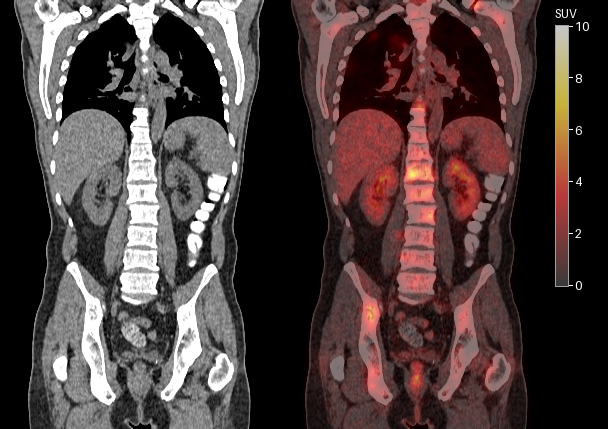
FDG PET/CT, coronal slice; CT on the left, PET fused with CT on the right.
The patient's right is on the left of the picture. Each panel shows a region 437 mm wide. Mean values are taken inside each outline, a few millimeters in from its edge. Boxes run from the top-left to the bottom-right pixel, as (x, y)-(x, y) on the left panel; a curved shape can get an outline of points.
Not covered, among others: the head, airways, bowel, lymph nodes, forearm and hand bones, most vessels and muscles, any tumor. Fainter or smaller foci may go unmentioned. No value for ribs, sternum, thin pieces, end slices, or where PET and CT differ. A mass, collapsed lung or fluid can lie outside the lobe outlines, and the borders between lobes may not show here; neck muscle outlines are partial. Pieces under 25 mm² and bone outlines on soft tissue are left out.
The plane lies in the back part of the trunk.
Left kidney, (165, 159)-(202, 220), SUVmean 3.0. Right kidney, (81, 165)-(121, 224), SUVmean 2.5. The liver is at (55, 111)-(123, 203), SUVmean 2.3. Left lower lobe (165, 81)-(226, 130): SUVmean 0.8. Right lower lobe (60, 79)-(133, 136) and (124, 88)-(131, 91): SUVmean 0.8. Left upper lobe, (154, 13)-(218, 85), SUVmean 0.6. Right upper lobe (67, 15)-(135, 80): SUVmean 0.6. The spleen is at (166, 118)-(231, 173), SUVmean 2.0. The stomach is at (165, 131)-(184, 149), SUVmean 2.2. The aorta is at (151, 99)-(165, 140) and (154, 52)-(167, 66), SUVmean 1.5. The pulmonary artery is at (164, 67)-(179, 76). Left gluteus maximus: (214, 410)-(218, 421). Right gluteus maximus (51, 382)-(66, 426) and (44, 320)-(53, 357): SUVmean 0.6. Left gluteus medius (199, 275)-(232, 351): SUVmean 0.8. The right gluteus medius is at (54, 272)-(79, 340), SUVmean 0.6. Left gluteus minimus (197, 303)-(210, 347): SUVmean 0.8. Right gluteus minimus at (79, 311)-(83, 329). Left psoas, (157, 187)-(175, 278), SUVmean 0.8. Left iliopsoas (175, 272)-(200, 302): SUVmean 0.9. The right psoas is at (105, 193)-(126, 269), SUVmean 0.8. The right iliacus is at (81, 268)-(101, 295), SUVmean 1.2. The left ilium, acetabulum and ischium are at outline (208, 264) (212, 264) (217, 271) (210, 275) (209, 280) (196, 294) (193, 307) (196, 332) (198, 333) (198, 355) (188, 365) (179, 389) (170, 400) (165, 400) (162, 398) (161, 392) (166, 384) (171, 381) (174, 352) (180, 331) (177, 311) (180, 305) (187, 302) (195, 293), SUVmean 1.6. Right hip bone, outline (70, 262) (76, 262) (84, 286) (97, 298) (101, 309) (97, 334) (103, 354) (104, 379) (114, 395) (109, 404) (105, 404) (91, 392) (91, 367) (82, 351) (86, 300) (74, 275) (67, 269), SUVmean 1.9 outside the focus. Sacrum at (122, 296)-(144, 302). The left clavicle is at (185, 0)-(196, 6). Right clavicle, (79, 6)-(90, 16), SUVmean 1.1. Left femur (208, 354)-(232, 391): SUVmean 1.1. The right femur is at (53, 356)-(65, 381), SUVmean 0.3. The left humerus is at (219, 0)-(240, 10), SUVmean 0.4. Right humerus (35, 0)-(58, 21): SUVmean 0.5. The left scapula is at outline (200, 0) (217, 0) (221, 7) (234, 11) (237, 46) (243, 69) (242, 95) (238, 104) (235, 102) (237, 89) (236, 69) (224, 30) (213, 16) (197, 10), SUVmean 1.7 away from the focus. The right scapula is at outline (70, 11) (79, 11) (80, 20) (76, 23) (65, 25) (54, 41) (46, 84) (50, 117) (46, 117) (39, 91) (43, 24) (44, 22) (54, 21) (58, 13) (69, 13), SUVmean 1.3. The vertebrae (parts of 14 levels) are at (129, 0)-(162, 20) and (133, 19)-(151, 33) and (138, 34)-(150, 44) and (140, 45)-(148, 51) and (142, 54)-(145, 57) and (134, 109)-(146, 111) and (131, 112)-(147, 126) and (131, 127)-(150, 141) and (129, 144)-(154, 160) and (126, 163)-(155, 181) and (126, 184)-(156, 201) and (130, 204)-(157, 224) and (127, 227)-(155, 246) and (124, 249)-(158, 269) and (119, 272)-(157, 293), SUVmean 2.4 outside the foci. Right ribs: outline (118, 4) (119, 6) (125, 7) (124, 10) (121, 10) (120, 12) (114, 12) (111, 16) (108, 16) (104, 20) (99, 21) (100, 17) (104, 13) (109, 11) (112, 7) (117, 6) and (127, 19)-(130, 23) and (79, 32)-(87, 38) and (67, 47)-(74, 55) and (62, 60)-(67, 70) and (60, 77)-(65, 85) and (56, 94)-(62, 102) and (56, 109)-(61, 121) and (53, 131)-(57, 143) and (51, 159)-(54, 173) and (56, 193)-(59, 203) and (68, 217)-(72, 226). The left ribs are at (162, 0)-(181, 14) and (153, 15)-(157, 21) and (194, 26)-(201, 35) and (206, 43)-(213, 51) and (214, 60)-(220, 70) and (219, 77)-(226, 85) and (222, 94)-(228, 104) and (224, 111)-(228, 121) and (229, 133)-(233, 145) and (232, 161)-(235, 173) and (225, 193)-(228, 201).
On PET there is increased uptake at (174, 163)-(195, 181), (186, 202)-(187, 207) and (191, 189)-(196, 194), in or next to the left kidney (highest among them: peak SUV 5.7 in this picture). On PET there is increased uptake at (96, 204)-(99, 207), (99, 185)-(103, 192) and (101, 174)-(113, 183), in or next to the right kidney (highest among them: peak SUV 5.2 in this picture).
There is a focus of increased uptake in the spine (peak SUV 7.1 in this picture), at (129, 165)-(155, 181). Focal uptake in the right ilium, at (89, 305)-(98, 321): peak SUV 5.6 in this picture. Focal uptake in the spine, at (148, 210)-(155, 220): peak SUV 5.2 in this picture. There is a focus of increased uptake in the lower chest or upper abdomen, near the midline, next to the spine (peak SUV 4.8 in this picture), at (136, 101)-(147, 110). A focus of increased uptake lies at the edge of the left scapula, at (194, 0)-(201, 8); peak SUV 4.7 in this picture. A focus of increased uptake lies in the spine, at (135, 189)-(154, 198); peak SUV 4.7 in this picture. At the edge of a vertebra, degenerative change or muscle can take up FDG; infection, inflammation or a tumor can look the same.
There is increased uptake outside the named organs at (136, 375)-(141, 383) (peak SUV 5.4 in this picture).